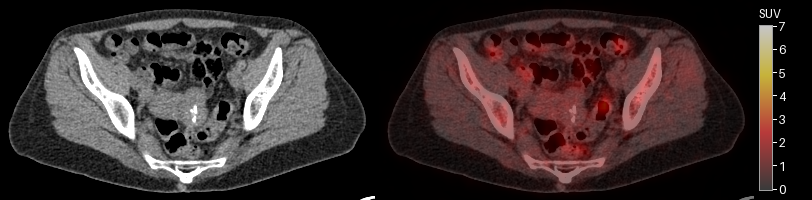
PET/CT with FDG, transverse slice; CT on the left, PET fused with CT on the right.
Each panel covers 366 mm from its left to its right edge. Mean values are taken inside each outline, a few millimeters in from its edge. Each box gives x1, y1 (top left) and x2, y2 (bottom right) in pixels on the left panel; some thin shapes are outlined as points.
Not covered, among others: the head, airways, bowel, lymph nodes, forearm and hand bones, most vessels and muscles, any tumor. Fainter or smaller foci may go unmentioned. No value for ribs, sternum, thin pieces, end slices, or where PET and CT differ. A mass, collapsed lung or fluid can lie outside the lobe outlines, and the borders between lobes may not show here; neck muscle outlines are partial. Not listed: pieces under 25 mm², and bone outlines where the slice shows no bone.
Pelvis.
[{"structure": "left iliac artery", "location": "x1=228 y1=69 x2=235 y2=76"}, {"structure": "right iliac artery", "location": "x1=130 y1=71 x2=137 y2=78"}, {"structure": "left iliac vein", "location": "x1=230 y1=76 x2=240 y2=87"}, {"structure": "right iliac vein", "location": "x1=130 y1=79 x2=140 y2=88"}, {"structure": "left gluteus maximus", "location": "outline 313,108 320,108 323,114 323,121 315,130 265,148 246,161 230,162 242,146 262,132 283,125", "uptake": "mean SUV 0.5"}, {"structure": "right gluteus maximus", "location": "outline 53,109 69,112 131,146 149,170 142,172 109,153 64,135 55,125", "uptake": "mean SUV 0.6"}, {"structure": "left gluteus medius", "location": "x1=267 y1=49 x2=323 y2=122", "uptake": "mean SUV 0.8"}, {"structure": "right gluteus medius", "location": "outline 53,57 61,60 70,84 103,112 111,127 74,111 56,108 48,101 47,69", "uptake": "mean SUV 0.6"}, {"structure": "left gluteus minimus", "location": "x1=272 y1=49 x2=300 y2=101", "uptake": "mean SUV 0.9"}, {"structure": "right gluteus minimus", "location": "outline 65,51 74,57 81,79 97,97 98,102 84,95 68,75 62,59", "uptake": "mean SUV 0.9"}, {"structure": "left iliopsoas muscle", "location": "outline 278,32 286,36 286,41 274,49 257,85 245,87 233,68 238,62 254,59", "uptake": "mean SUV 0.7"}, {"structure": "right iliopsoas muscle", "location": "x1=78 y1=40 x2=129 y2=93", "uptake": "mean SUV 0.7"}, {"structure": "left iliac bone", "location": "x1=244 y1=48 x2=281 y2=128", "uptake": "mean SUV 1.6"}, {"structure": "right iliac bone", "location": "outline 75,48 84,52 97,78 131,106 134,138 113,124 104,103 85,84", "uptake": "mean SUV 1.5"}, {"structure": "sacrum", "location": "outline 145,154 161,162 207,162 222,157 224,162 223,165 204,168 191,181 184,182 167,168 153,168", "uptake": "mean SUV 0.9"}]